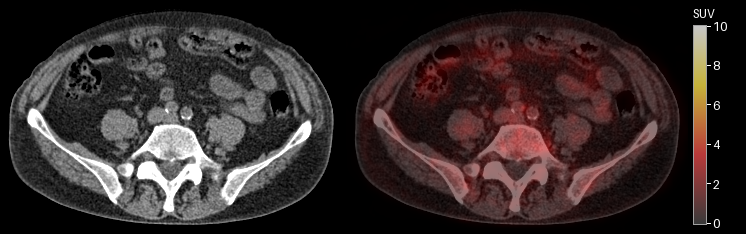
18F-FDG PET/CT, axial view; left: CT; right: fused PET/CT.
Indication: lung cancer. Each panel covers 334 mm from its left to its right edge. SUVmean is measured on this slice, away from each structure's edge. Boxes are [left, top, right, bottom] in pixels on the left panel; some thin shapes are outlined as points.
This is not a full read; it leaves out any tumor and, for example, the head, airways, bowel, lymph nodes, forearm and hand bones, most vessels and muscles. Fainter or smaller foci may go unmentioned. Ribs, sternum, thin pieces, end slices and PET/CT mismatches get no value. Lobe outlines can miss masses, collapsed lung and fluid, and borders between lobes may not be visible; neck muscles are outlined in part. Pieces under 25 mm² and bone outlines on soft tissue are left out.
The slice passes through the pelvis.
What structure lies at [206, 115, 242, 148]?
Left psoas, SUVmean 1.1.
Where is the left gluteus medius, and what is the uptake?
Outline 295,146 300,146 299,155 285,171 262,188 246,194 241,192 250,178; SUVmean 0.7.
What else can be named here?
Left common iliac artery: [181, 107, 193, 120]
Left deep back muscles: [178, 187, 219, 217]; SUVmean 0.7
Right common iliac vein: [146, 107, 163, 123]
Right ilium: outline 32,107 40,113 60,143 116,172 122,189 116,203 110,200 103,184 86,166 30,125 27,113; SUVmean 1.3
Right psoas: [103, 110, 136, 142]; SUVmean 1.4
Vertebra: [132, 124, 219, 168] and outline 149,167 154,167 167,181 173,181 186,167 191,167 196,172 197,183 191,179 183,180 171,198 173,209 169,211 164,208 167,193 163,187 156,180 140,177; SUVmean 2.2
Right iliacus: [69, 144, 94, 155]
Right deep back muscles: [124, 181, 162, 216]; SUVmean 0.8
Sacrum: [118, 163, 133, 176] and [212, 172, 217, 179]
Right common iliac artery: [164, 101, 177, 112]
Left ilium: outline 307,120 311,123 308,137 252,174 240,187 233,202 227,205 221,197 227,175 232,170 254,166 276,155; SUVmean 1.3
Left common iliac vein: [164, 113, 179, 123]
Right gluteus medius: outline 35,132 88,170 99,181 100,191 92,191 58,171 33,140; SUVmean 0.6